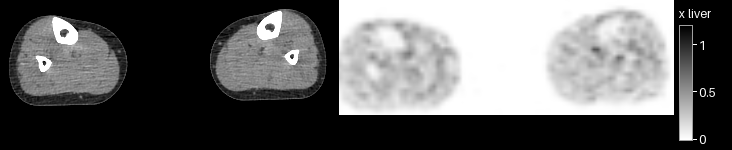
[18F]FDG PET/CT, transverse slice; CT on the left, PET in inverted gray scale on the right.
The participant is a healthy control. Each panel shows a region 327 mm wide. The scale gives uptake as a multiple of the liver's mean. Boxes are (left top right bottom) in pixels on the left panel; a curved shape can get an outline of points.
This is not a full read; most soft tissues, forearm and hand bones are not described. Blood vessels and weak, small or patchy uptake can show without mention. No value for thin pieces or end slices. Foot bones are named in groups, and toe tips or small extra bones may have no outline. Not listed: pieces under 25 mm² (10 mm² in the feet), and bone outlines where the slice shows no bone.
Lower legs.
Left fibula: (285 49 298 64). The right fibula is at (36 55 50 71). Left tibia (256 11 282 40): mean uptake 0.1 times the liver's. The right tibia is at (52 17 78 45), mean uptake 0.3 times the liver's.